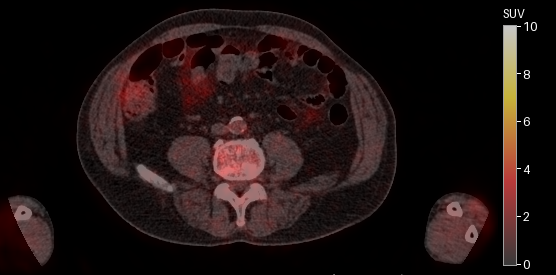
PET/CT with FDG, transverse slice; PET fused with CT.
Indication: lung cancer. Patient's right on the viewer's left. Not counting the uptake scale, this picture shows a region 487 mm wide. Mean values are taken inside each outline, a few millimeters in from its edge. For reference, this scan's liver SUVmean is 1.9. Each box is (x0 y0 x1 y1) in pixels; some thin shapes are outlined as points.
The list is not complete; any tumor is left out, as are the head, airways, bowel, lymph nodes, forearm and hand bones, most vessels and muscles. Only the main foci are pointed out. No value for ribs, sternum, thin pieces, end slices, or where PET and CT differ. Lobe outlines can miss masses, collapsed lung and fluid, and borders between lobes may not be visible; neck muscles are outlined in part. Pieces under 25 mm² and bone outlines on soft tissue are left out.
Level of the iliac crests.
Outlined structures:
Aorta: (229 116 246 134); mean SUV 1.4, below the liver
IVC: (212 122 226 134)
Left paraspinal muscles: (249 193 305 234); mean SUV 0.7
Right paraspinal muscles: (176 193 232 234); mean SUV 0.7
Left psoas muscle: (264 133 300 177); mean SUV 0.7
Right psoas muscle: (169 136 208 177); mean SUV 0.8
Right iliac bone: (135 164 174 191)
Vertebrae (parts of two levels): (213 139 265 180) and (213 184 228 197) and (252 184 266 198) and (221 188 258 224); mean SUV 2.1